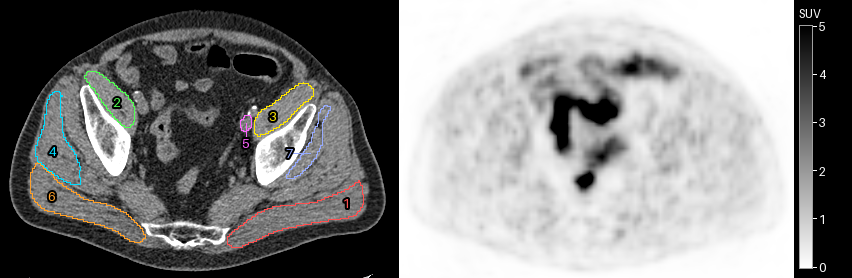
FDG PET/CT, transverse slice; left: CT; right: PET, darker meaning more uptake.
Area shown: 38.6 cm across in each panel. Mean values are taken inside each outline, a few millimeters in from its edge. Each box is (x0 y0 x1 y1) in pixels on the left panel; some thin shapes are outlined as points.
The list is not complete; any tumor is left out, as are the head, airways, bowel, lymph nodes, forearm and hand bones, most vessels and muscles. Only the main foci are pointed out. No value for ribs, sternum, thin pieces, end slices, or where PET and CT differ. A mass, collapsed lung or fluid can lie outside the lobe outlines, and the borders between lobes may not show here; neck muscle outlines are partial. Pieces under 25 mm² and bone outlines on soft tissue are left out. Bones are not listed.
Pelvis.
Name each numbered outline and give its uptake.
1: left gluteus maximus, SUVmean 0.7
2: right iliopsoas, SUVmean 1.1
3: left iliopsoas, SUVmean 1.0
4: right gluteus medius, SUVmean 0.8
5: left external iliac vein
6: right gluteus maximus, SUVmean 0.6
7: left gluteus minimus, SUVmean 0.8
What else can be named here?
Left external iliac artery: (247 106 257 116)
Right external iliac artery: (132 91 142 101)
Right external iliac vein: (137 99 148 114)
Left gluteus medius: (277 105 359 199); SUVmean 0.9
Right gluteus minimus: outline 70,83 76,88 80,127 99,160 99,167 83,158 67,133 64,92; SUVmean 0.7
Further areas of uptake in the abdomen or pelvis: (151 95 218 150), (177 171 194 188), (224 60 240 73) and (197 147 210 161); highest among them: peak above SUV 5, the top of the scale.